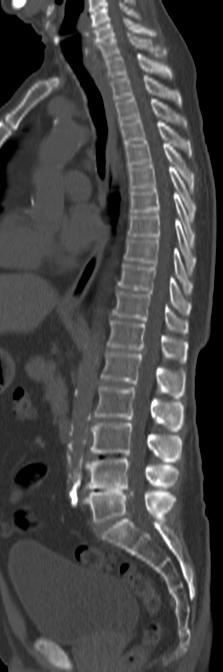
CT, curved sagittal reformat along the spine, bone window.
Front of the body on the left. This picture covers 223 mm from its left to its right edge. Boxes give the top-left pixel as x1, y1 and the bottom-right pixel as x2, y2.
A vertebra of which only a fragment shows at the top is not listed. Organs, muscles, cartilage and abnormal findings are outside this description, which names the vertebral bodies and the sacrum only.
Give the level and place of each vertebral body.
Vertebral bodies, top to bottom:
- C4: x1=89 y1=0 x2=99 y2=8 (only partly shown)
- C5: x1=92 y1=9 x2=107 y2=23
- C6: x1=95 y1=26 x2=112 y2=41
- C7: x1=100 y1=42 x2=116 y2=55
- T1: x1=108 y1=58 x2=124 y2=74
- T2: x1=111 y1=78 x2=130 y2=98
- T3: x1=116 y1=99 x2=138 y2=119
- T4: x1=121 y1=121 x2=144 y2=140
- T5: x1=125 y1=144 x2=150 y2=164
- T6: x1=130 y1=167 x2=155 y2=188
- T7: x1=131 y1=192 x2=159 y2=212
- T8: x1=130 y1=216 x2=159 y2=236
- T9: x1=125 y1=240 x2=157 y2=263
- T10: x1=121 y1=265 x2=155 y2=290
- T11: x1=115 y1=294 x2=149 y2=320
- T12: x1=109 y1=321 x2=144 y2=350
- L1: x1=103 y1=354 x2=141 y2=383
- L2: x1=97 y1=387 x2=133 y2=419
- L3: x1=92 y1=423 x2=130 y2=452
- L4: x1=89 y1=459 x2=127 y2=488
- L5: x1=89 y1=489 x2=125 y2=519
- Sacrum and coccyx: x1=102 y1=516 x2=196 y2=662